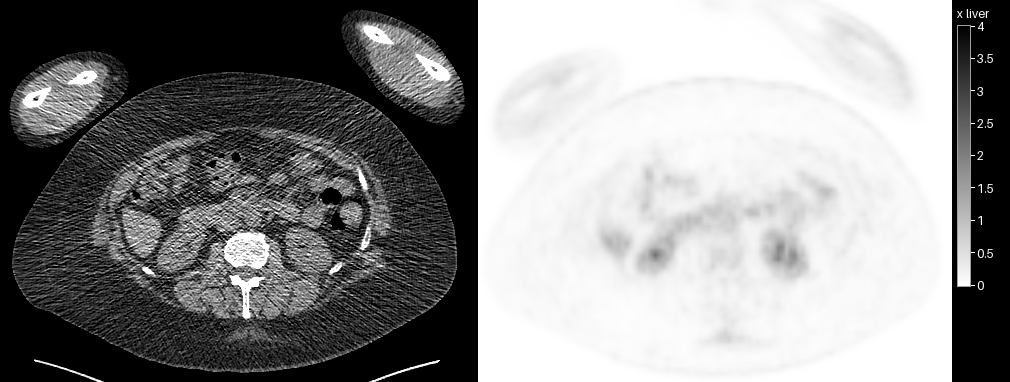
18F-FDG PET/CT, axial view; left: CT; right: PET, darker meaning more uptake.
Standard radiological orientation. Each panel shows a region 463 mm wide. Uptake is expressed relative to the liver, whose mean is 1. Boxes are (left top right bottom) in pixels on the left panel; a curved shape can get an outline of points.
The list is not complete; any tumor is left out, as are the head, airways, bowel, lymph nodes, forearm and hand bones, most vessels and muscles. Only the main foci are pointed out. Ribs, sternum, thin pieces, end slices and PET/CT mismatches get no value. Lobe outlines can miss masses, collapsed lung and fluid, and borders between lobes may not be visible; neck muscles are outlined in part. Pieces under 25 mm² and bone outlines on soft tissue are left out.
Abdomen.
Anatomy and uptake:
- Left kidney: (286 228 331 273); mean uptake 1.2 times the liver's
- Right kidney: (157 228 204 273); mean uptake 1.1 times the liver's
- Liver: (122 205 161 258)
- Aorta: (243 213 261 227)
- Inferior vena cava: (217 218 238 230)
- Left deep back muscles: (252 283 312 318); mean uptake 0.2 times the liver's
- Right deep back muscles: (179 285 241 316); mean uptake 0.1 times the liver's
- Left psoas: (270 243 281 271)
- Right psoas: (207 243 223 271); mean uptake 0.2 times the liver's
- Vertebra: (225 233 268 268) and outline 233,276 237,276 244,282 253,278 259,279 257,285 249,289 249,316 247,318 242,316 243,292 239,285 232,283; mean uptake 0.5 times the liver's
- Right rib: (142 266 152 273)
- Left ribs: (359 172 365 187) and (362 228 369 247) and (330 263 341 271)